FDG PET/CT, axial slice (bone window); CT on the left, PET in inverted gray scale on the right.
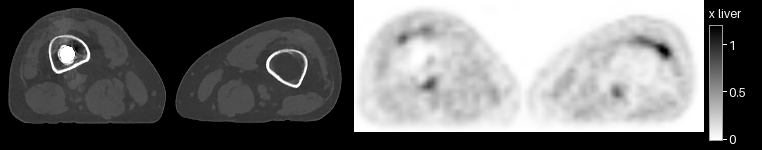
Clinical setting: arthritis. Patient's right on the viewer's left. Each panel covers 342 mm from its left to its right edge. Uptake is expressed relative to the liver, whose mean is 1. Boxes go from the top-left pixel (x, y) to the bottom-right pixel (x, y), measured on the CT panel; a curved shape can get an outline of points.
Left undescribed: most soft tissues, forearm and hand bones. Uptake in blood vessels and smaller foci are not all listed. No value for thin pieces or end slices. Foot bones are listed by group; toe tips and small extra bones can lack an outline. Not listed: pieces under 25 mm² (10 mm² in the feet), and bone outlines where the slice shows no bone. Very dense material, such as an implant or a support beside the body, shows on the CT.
Thigh level.
Outlined structures:
- Left femur: (266, 47) to (308, 86); mean uptake 0.1 times the liver's
- Right femur: (49, 33) to (91, 72); mean uptake 0.1 times the liver's
Focal uptake in the left thigh, next to the left femur, at (301, 44) to (315, 56): peak above 1.2 times the liver's mean, the top of the scale. A blood vessel, other physiologic uptake, inflammation or a lesion can look like this.